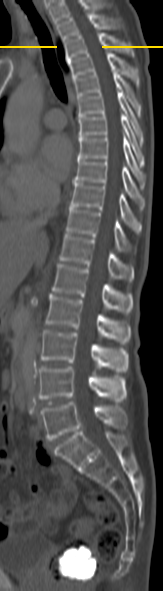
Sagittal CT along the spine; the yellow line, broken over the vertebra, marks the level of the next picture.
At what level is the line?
The line crosses the T3 vertebral body.
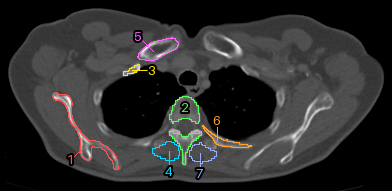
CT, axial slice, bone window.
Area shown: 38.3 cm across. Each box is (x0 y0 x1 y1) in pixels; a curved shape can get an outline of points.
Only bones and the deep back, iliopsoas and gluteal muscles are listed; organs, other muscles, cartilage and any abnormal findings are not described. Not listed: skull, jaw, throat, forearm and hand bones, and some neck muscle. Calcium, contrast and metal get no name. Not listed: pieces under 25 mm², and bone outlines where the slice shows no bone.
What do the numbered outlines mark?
1: right scapula
2: T3 vertebra
3: right 1st rib
4: right deep back muscles
5: right clavicle
6: left 4th rib
7: left deep back muscles
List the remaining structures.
Part of T4: (205 139 216 149) and (154 141 162 146)
Left 1st rib: (242 65 258 76)
Left 2nd rib: (277 90 284 107)
Left 3rd rib: (269 120 279 133)
Right 2nd rib: (94 91 101 104)
Right 3rd rib: (98 122 108 135)
Right 4th rib: (135 138 152 146)
Left clavicle: (205 33 244 59)
Left scapula: outline 321,92 328,93 333,103 330,108 314,115 295,145 292,157 280,162 290,145 279,143 263,150 247,167 248,159 255,152 301,123 307,106